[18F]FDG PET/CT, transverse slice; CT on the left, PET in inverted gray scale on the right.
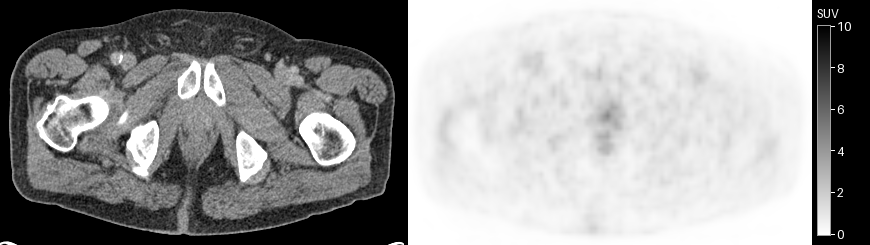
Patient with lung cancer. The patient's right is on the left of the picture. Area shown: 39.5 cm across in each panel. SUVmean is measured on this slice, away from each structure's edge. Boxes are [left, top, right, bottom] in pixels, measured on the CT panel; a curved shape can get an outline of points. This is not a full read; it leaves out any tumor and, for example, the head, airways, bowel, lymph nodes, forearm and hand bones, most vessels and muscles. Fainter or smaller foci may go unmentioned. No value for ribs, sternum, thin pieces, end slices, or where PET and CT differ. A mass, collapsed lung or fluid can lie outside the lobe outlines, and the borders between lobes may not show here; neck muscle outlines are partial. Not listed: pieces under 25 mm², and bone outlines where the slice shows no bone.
Pelvis.
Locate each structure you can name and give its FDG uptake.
[{"structure": "right femoral artery", "location": "[111, 53, 122, 64]"}, {"structure": "right femoral vein", "location": "[123, 54, 133, 64]"}, {"structure": "left gluteus maximus", "location": "[205, 164, 365, 216]", "uptake": "SUVmean 0.7"}, {"structure": "right gluteus maximus", "location": "[29, 150, 175, 207]", "uptake": "SUVmean 0.7"}, {"structure": "left iliopsoas", "location": "[302, 93, 322, 112]", "uptake": "SUVmean 0.9"}, {"structure": "right iliopsoas", "location": "[79, 65, 108, 89]", "uptake": "SUVmean 0.8"}, {"structure": "left ischium", "location": "[236, 131, 265, 181]", "uptake": "SUVmean 1.1"}, {"structure": "left pubic body", "location": "[205, 64, 225, 107]", "uptake": "SUVmean 1.4"}, {"structure": "right ischium", "location": "[126, 120, 158, 175]", "uptake": "SUVmean 1.2"}, {"structure": "right pubic bone", "location": "[177, 62, 199, 99]", "uptake": "SUVmean 1.5"}, {"structure": "left femur", "location": "[299, 112, 355, 165]", "uptake": "SUVmean 0.9"}, {"structure": "right femur", "location": "[37, 95, 109, 150]", "uptake": "SUVmean 0.8"}]